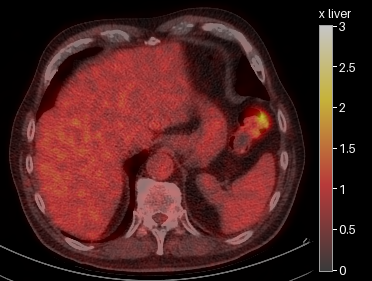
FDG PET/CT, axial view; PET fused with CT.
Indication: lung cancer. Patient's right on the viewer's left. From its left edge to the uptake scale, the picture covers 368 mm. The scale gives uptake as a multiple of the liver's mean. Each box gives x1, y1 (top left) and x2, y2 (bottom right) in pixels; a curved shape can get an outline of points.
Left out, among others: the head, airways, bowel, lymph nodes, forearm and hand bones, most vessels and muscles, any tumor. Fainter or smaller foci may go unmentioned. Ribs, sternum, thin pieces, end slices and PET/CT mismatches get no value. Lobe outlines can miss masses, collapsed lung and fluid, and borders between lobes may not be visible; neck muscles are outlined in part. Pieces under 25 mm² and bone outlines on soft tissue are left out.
Lower chest and upper abdomen.
Structures:
- Liver: x1=34 y1=44 x2=192 y2=238; here 1.0 times the whole liver's mean
- Right lower lobe: outline 142,152 146,153 146,157 137,167 135,177 133,178 133,207 131,216 122,232 113,238 109,238 127,215 130,199 132,198 132,188 130,187 130,178 125,168 125,163
- Right middle lobe: outline 65,61 70,61 68,62 70,65 61,75 62,77 55,81 58,88 53,104 38,114 42,99 51,81 56,78 54,75 62,70 60,67 and x1=68 y1=49 x2=95 y2=59
- Left upper lobe: x1=237 y1=57 x2=268 y2=98; mean uptake 0.2 times the liver's
- Spleen: x1=196 y1=153 x2=274 y2=233; mean uptake 0.8 times the liver's
- Stomach: x1=165 y1=97 x2=227 y2=168; mean uptake 0.8 times the liver's
- Aorta: x1=146 y1=153 x2=173 y2=179; mean uptake 0.9 times the liver's
- Inferior vena cava: x1=124 y1=138 x2=137 y2=148
- Left deep back muscles: x1=165 y1=234 x2=212 y2=255; mean uptake 0.4 times the liver's
- Right deep back muscles: x1=107 y1=235 x2=155 y2=256; mean uptake 0.4 times the liver's
- Vertebrae (parts of two levels): x1=137 y1=181 x2=183 y2=233 and outline 169,226 169,229 165,232 163,237 161,247 162,253 158,254 157,239 149,228 160,231 and x1=137 y1=227 x2=145 y2=235
- Right ribs: x1=45 y1=65 x2=54 y2=82 and x1=28 y1=120 x2=33 y2=141 and x1=26 y1=156 x2=32 y2=172 and x1=35 y1=195 x2=44 y2=212 and x1=126 y1=212 x2=141 y2=236 and x1=65 y1=238 x2=92 y2=250
- Left ribs: x1=252 y1=58 x2=264 y2=81 and x1=278 y1=111 x2=285 y2=131 and x1=281 y1=153 x2=287 y2=169 and x1=270 y1=192 x2=279 y2=210 and x1=180 y1=211 x2=199 y2=235 and x1=226 y1=232 x2=251 y2=244